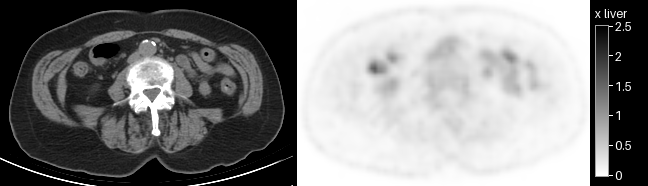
[18F]FDG PET/CT, transverse slice; CT on the left, PET in inverted gray scale on the right.
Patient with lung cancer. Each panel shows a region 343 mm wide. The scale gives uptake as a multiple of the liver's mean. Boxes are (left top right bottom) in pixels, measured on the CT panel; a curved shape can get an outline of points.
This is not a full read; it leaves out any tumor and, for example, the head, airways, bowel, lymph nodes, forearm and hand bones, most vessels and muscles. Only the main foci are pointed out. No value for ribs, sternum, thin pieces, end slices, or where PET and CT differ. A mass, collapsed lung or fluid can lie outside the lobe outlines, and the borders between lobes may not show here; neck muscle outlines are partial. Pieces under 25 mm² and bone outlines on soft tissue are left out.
Abdominal level.
| Structure | Location | Uptake |
|---|---|---|
| aorta | (139 40 156 55) | mean uptake 0.7 times the liver's |
| inferior vena cava | (130 53 138 61) | - |
| left deep back muscles | (162 110 204 150) | mean uptake 0.3 times the liver's |
| right deep back muscles | (101 113 149 151) | mean uptake 0.2 times the liver's |
| left psoas | (175 68 191 96) | - |
| right psoas | (109 73 124 100) | mean uptake 0.2 times the liver's |
| vertebrae (parts of two levels) | outline 154,61 163,62 171,68 169,86 175,94 171,104 163,99 158,100 157,135 152,133 151,108 143,99 136,104 136,111 128,101 114,104 131,93 128,80 130,71 144,62 and (137 101 146 111) and (158 101 168 108) | mean uptake 0.5 times the liver's |